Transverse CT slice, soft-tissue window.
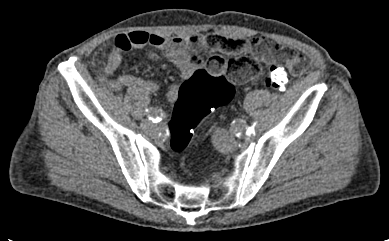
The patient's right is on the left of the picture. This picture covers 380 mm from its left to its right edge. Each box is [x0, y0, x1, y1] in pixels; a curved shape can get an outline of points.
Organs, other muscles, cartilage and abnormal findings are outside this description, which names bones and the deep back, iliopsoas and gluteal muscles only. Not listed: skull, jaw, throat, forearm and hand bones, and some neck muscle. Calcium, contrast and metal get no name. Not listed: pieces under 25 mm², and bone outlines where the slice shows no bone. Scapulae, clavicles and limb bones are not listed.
Pelvis.
[{"structure": "left hip bone", "location": "outline 322,83 326,89 318,99 311,122 284,147 251,199 239,202 248,166 261,136 290,111 305,90"}, {"structure": "right hip bone", "location": "outline 73,56 75,69 104,111 137,136 135,146 143,164 144,181 140,195 128,183 107,136 76,103 67,79 59,71 59,64"}, {"structure": "sacrum", "location": "outline 139,138 146,139 155,147 158,171 171,181 157,184 158,194 168,203 175,200 175,184 204,187 210,203 223,200 230,189 225,183 235,174 238,156 252,147 237,205 210,209 195,217 194,223 188,223 174,209 148,200"}, {"structure": "left deep back muscles", "location": "[207, 215, 218, 222]"}, {"structure": "right deep back muscles", "location": "[159, 209, 181, 219]"}, {"structure": "left gluteus maximus", "location": "outline 339,166 351,169 348,180 341,185 281,203 258,214 239,217 241,210 278,187"}, {"structure": "right gluteus maximus", "location": "outline 44,152 54,153 122,192 137,196 151,214 144,217 61,185 51,179 45,169"}, {"structure": "left gluteus medius", "location": "[276, 103, 357, 179]"}, {"structure": "right gluteus medius", "location": "[39, 96, 118, 177]"}, {"structure": "left gluteus minimus", "location": "outline 332,90 341,96 341,100 328,123 306,145 289,151 290,143 313,122 324,96"}, {"structure": "right gluteus minimus", "location": "outline 58,79 66,84 70,97 100,130 106,142 96,140 71,117 59,95"}, {"structure": "left iliopsoas", "location": "[244, 73, 318, 129]"}, {"structure": "right iliopsoas", "location": "[85, 78, 147, 126]"}]